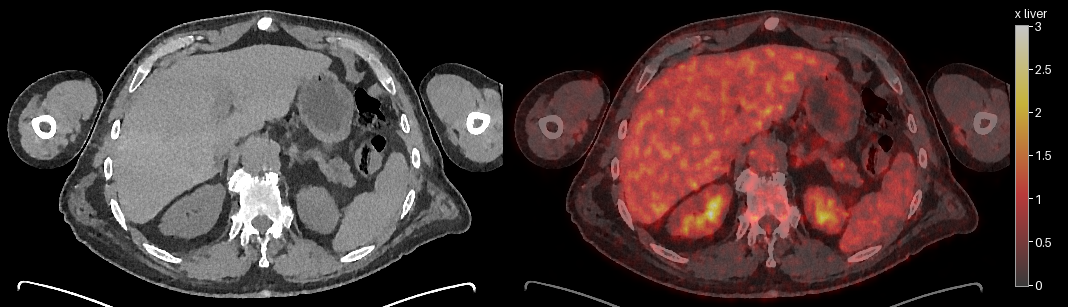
18F-FDG PET/CT, axial view; CT on the left, PET fused with CT on the right.
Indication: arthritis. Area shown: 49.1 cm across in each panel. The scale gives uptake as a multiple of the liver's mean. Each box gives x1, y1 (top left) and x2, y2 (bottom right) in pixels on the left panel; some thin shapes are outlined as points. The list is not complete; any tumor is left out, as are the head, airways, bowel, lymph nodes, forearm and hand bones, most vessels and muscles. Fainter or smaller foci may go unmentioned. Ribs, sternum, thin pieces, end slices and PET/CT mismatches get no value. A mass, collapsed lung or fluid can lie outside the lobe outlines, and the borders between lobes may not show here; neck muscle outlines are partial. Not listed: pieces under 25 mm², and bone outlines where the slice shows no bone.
Abdomen.
Anatomy and uptake:
- Left adrenal gland: x1=289 y1=149 x2=302 y2=165
- Right adrenal gland: x1=213 y1=156 x2=225 y2=175
- Left kidney: x1=296 y1=186 x2=340 y2=233; mean uptake 1.3 times the liver's
- Right kidney: x1=158 y1=185 x2=223 y2=238; mean uptake 1.3 times the liver's
- Liver: x1=114 y1=43 x2=331 y2=222; mean uptake on this slice 1.0 times the whole liver's mean
- Pancreas: x1=329 y1=156 x2=355 y2=187; mean uptake 0.7 times the liver's
- Spleen: x1=333 y1=154 x2=408 y2=250; mean uptake 0.8 times the liver's
- Stomach: x1=298 y1=70 x2=354 y2=147; mean uptake 0.5 times the liver's
- Aorta: x1=241 y1=139 x2=274 y2=171; mean uptake 0.8 times the liver's
- Inferior vena cava: x1=212 y1=134 x2=237 y2=158; mean uptake 0.8 times the liver's
- Portal and splenic vein: x1=215 y1=97 x2=228 y2=115 and x1=315 y1=157 x2=331 y2=175
- Left deep back muscles: x1=271 y1=243 x2=331 y2=277; mean uptake 0.2 times the liver's
- Right deep back muscles: x1=191 y1=244 x2=256 y2=276; mean uptake 0.2 times the liver's
- Left humerus: x1=467 y1=111 x2=490 y2=133; mean uptake 0.2 times the liver's
- Right humerus: x1=31 y1=114 x2=56 y2=138; mean uptake 0.2 times the liver's
- Vertebrae (parts of three levels): x1=229 y1=170 x2=242 y2=188 and x1=234 y1=172 x2=285 y2=245 and x1=259 y1=240 x2=268 y2=266; mean uptake 0.8 times the liver's
- Right ribs: x1=129 y1=67 x2=148 y2=91 and x1=111 y1=120 x2=119 y2=139 and x1=105 y1=157 x2=111 y2=177 and x1=111 y1=200 x2=125 y2=228 and x1=229 y1=219 x2=240 y2=238 and x1=143 y1=243 x2=181 y2=262
- Left ribs: x1=382 y1=77 x2=395 y2=93 and x1=400 y1=114 x2=408 y2=131 and x1=412 y1=147 x2=419 y2=166 and x1=402 y1=189 x2=415 y2=217 and x1=286 y1=219 x2=291 y2=228 and x1=342 y1=246 x2=375 y2=260
Increased uptake in or close to the left kidney lies at x1=312 y1=214 x2=320 y2=221; peak uptake 2.4 times the liver's mean. Increased uptake in or close to the right kidney lies at x1=199 y1=199 x2=212 y2=219; peak over 3 x liver, where the scale ends.